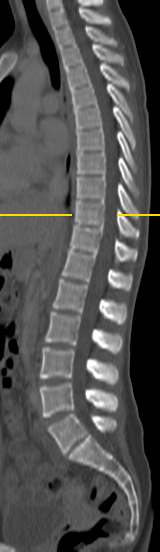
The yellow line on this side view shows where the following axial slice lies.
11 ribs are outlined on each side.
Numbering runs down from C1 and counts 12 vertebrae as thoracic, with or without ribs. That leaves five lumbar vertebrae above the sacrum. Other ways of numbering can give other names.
Level: T10.
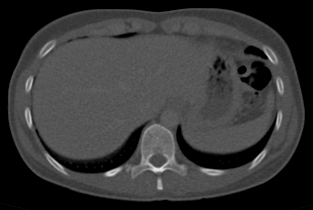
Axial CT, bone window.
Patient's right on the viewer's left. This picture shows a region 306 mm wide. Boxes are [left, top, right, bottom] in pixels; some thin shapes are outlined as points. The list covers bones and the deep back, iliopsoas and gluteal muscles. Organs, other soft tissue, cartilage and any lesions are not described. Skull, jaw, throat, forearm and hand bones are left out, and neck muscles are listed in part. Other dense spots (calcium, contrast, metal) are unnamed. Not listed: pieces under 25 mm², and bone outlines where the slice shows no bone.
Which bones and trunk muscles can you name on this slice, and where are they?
On this slice:
- Part of T9: [157, 178, 162, 188]
- T10 vertebra: [130, 124, 186, 177]
- Left 6th rib: [264, 47, 277, 63]
- Left 7th rib: [277, 78, 283, 94]
- Left 8th rib: [275, 112, 280, 129]
- Left 9th rib: [249, 150, 265, 169]
- Left 10th rib: [200, 167, 222, 174]
- Right 6th rib: [40, 41, 54, 57]
- Right 7th rib: [26, 76, 32, 92]
- Right 8th rib: [26, 109, 31, 128]
- Right 9th rib: [46, 153, 68, 174]
- Right 10th rib: [104, 165, 129, 176]
- Left deep back muscles: [164, 173, 214, 191]
- Right deep back muscles: [112, 173, 156, 191]